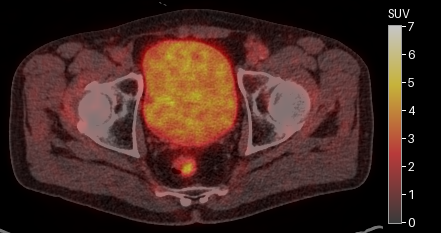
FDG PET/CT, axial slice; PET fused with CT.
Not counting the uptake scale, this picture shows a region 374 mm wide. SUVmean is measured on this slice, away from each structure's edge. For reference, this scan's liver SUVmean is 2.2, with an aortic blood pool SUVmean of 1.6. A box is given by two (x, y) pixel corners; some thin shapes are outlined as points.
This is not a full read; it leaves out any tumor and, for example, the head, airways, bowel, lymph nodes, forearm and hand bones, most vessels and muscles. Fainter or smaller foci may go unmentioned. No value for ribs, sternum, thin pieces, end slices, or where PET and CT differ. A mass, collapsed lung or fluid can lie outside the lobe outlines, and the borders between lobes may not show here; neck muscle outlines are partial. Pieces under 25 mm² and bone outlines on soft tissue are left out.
Pelvis.
Bladder, (144, 41)-(236, 144), SUV up to 5.0 here. Left external iliac or femoral artery at (258, 47)-(269, 58). Right external iliac or femoral artery: (110, 48)-(122, 61). The left external iliac or femoral vein is at (246, 51)-(259, 66). The right external iliac or femoral vein is at (121, 54)-(132, 69). Left gluteus maximus, (226, 143)-(354, 203), mean SUV 0.5. Right gluteus maximus, outline (32, 145) (39, 145) (56, 156) (128, 174) (165, 200) (166, 207) (140, 206) (103, 193) (46, 181) (36, 176) (30, 167), mean SUV 0.6. Left gluteus medius, (315, 82)-(353, 147), mean SUV 0.8. Right gluteus medius, (24, 79)-(60, 146), mean SUV 0.9. The left gluteus minimus is at outline (326, 73) (331, 74) (334, 80) (333, 106) (316, 130) (308, 138) (301, 138) (304, 127) (320, 109), mean SUV 0.9. Right gluteus minimus outline (53, 93) (57, 93) (60, 104) (74, 126) (89, 141) (75, 138) (64, 129) (50, 109): mean SUV 1.1. Left iliopsoas muscle, (261, 47)-(306, 73), mean SUV 0.8. Right iliopsoas muscle (75, 50)-(116, 76): mean SUV 0.8. The left pelvic bone around the acetabulum is at (237, 68)-(303, 155), mean SUV 0.6. The right iliac bone and acetabulum are at (78, 73)-(143, 156), mean SUV 0.5. The sacrum is at (155, 187)-(226, 206). Left femur (267, 79)-(311, 125): mean SUV 0.5. The right femur is at (75, 92)-(112, 125), mean SUV 0.7.
Increased uptake in or close to the bladder lies at (147, 71)-(224, 120), (151, 44)-(207, 80) and (158, 110)-(202, 132); highest among them: SUV up to 5.0 here.
There is also increased uptake at (183, 164)-(190, 171) (SUV up to 4.9 here), outside the named organs.